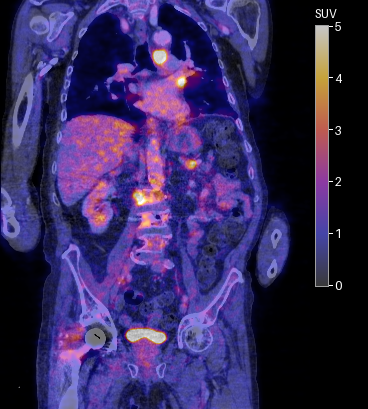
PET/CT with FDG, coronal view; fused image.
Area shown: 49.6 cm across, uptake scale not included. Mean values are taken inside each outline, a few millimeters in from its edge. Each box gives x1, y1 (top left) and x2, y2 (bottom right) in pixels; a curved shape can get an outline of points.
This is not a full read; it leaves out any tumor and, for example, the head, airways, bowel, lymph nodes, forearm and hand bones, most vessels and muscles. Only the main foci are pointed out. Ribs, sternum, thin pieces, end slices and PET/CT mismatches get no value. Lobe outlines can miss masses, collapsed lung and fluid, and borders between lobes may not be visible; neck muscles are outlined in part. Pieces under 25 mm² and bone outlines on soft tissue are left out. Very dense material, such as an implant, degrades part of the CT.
The plane lies in the middle of the trunk.
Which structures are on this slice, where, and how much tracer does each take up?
Anatomy and uptake:
- Left adrenal gland: x1=178 y1=157 x2=191 y2=168
- Right adrenal gland: x1=115 y1=168 x2=120 y2=172
- Urinary bladder: x1=127 y1=331 x2=165 y2=342; peak over SUV 5, where the scale ends
- Left kidney: x1=200 y1=188 x2=207 y2=197
- Right kidney: x1=82 y1=181 x2=114 y2=233; SUVmean about 2.2
- Liver: x1=57 y1=115 x2=132 y2=206; SUVmean about 2.0
- Left lower lobe: x1=207 y1=110 x2=213 y2=112 and x1=193 y1=112 x2=198 y2=115
- Right lower lobe: x1=67 y1=33 x2=144 y2=126; SUVmean about 0.6
- Left upper lobe: outline 166,3 191,18 210,40 221,75 221,78 217,81 217,85 220,86 217,90 220,93 223,89 225,97 222,98 225,100 222,102 233,110 229,113 219,113 223,111 221,108 212,109 211,105 214,103 210,103 202,95 203,82 200,86 199,98 202,101 201,103 210,109 204,110 203,106 195,104 194,106 198,112 193,111 184,95 187,78 198,71 198,74 203,72 205,74 208,69 198,66 193,70 194,64 191,58 178,58 171,51 171,39 173,36 169,30 159,24 159,7 and x1=233 y1=112 x2=236 y2=118; SUVmean about 0.6
- Right upper lobe: x1=86 y1=13 x2=132 y2=62; SUVmean about 0.5
- Pancreas: x1=197 y1=157 x2=212 y2=171
- Stomach: x1=168 y1=125 x2=201 y2=152; SUVmean about 1.6
- Left atrium: x1=143 y1=81 x2=179 y2=116; SUVmean about 2.3
- Aorta: x1=146 y1=134 x2=163 y2=187 and x1=153 y1=31 x2=170 y2=43; SUVmean about 2.1
- Left iliac artery: x1=164 y1=258 x2=172 y2=268 and x1=182 y1=295 x2=187 y2=300
- Right iliac artery: x1=118 y1=275 x2=123 y2=283
- Left iliac vein: x1=150 y1=260 x2=163 y2=272 and x1=179 y1=301 x2=186 y2=313; SUVmean about 1.5
- Right iliac vein: x1=123 y1=258 x2=133 y2=274 and x1=110 y1=283 x2=117 y2=298; SUVmean about 1.5
- Inferior vena cava: x1=127 y1=149 x2=135 y2=160
- Portal and splenic vein: x1=194 y1=159 x2=201 y2=163
- Pulmonary artery: x1=161 y1=55 x2=178 y2=71; SUVmean about 1.3
- Left gluteus medius: x1=237 y1=301 x2=239 y2=312
- Right gluteus medius: x1=54 y1=262 x2=70 y2=326; SUVmean about 1.0
- Left gluteus minimus: x1=223 y1=288 x2=238 y2=321; SUVmean about 1.1
- Right gluteus minimus: x1=70 y1=283 x2=81 y2=325; SUVmean about 1.1
- Left iliopsoas: outline 183,256 187,258 191,266 196,287 201,295 212,290 224,275 224,283 221,289 217,291 210,302 194,312 189,311 189,297 183,279 and x1=209 y1=339 x2=224 y2=370; SUVmean about 1.1
- Right iliopsoas: outline 131,211 133,236 130,248 119,274 109,288 107,299 105,302 101,302 84,283 81,263 83,261 87,265 91,274 99,282 104,278 110,252 117,244; SUVmean about 1.4
- Left ilium and acetabulum: outline 232,268 239,271 241,282 237,281 231,285 224,302 217,309 213,322 205,326 199,325 192,328 185,336 184,334 182,336 182,345 179,347 178,326 182,318 202,311 214,299 218,291 222,289; SUVmean about 1.3
- Left pubic bone: x1=156 y1=361 x2=164 y2=377; SUVmean about 1.0
- Right hip bone: outline 71,243 76,245 79,251 78,266 83,283 106,308 114,324 116,349 108,350 110,340 98,332 94,325 82,325 80,322 82,313 81,294 68,261 62,257 63,252; SUVmean about 1.0
- Right pubic bone: x1=128 y1=363 x2=137 y2=377
- Left femur: x1=184 y1=325 x2=211 y2=351; SUVmean about 0.7
- Right femur: x1=58 y1=359 x2=79 y2=408 and x1=85 y1=327 x2=105 y2=350 and x1=60 y1=351 x2=65 y2=355; SUVmean about 0.3
- Left humerus: x1=226 y1=0 x2=259 y2=49; SUVmean about 0.5
- Right humerus: x1=12 y1=72 x2=33 y2=147 and x1=29 y1=14 x2=48 y2=34 and x1=1 y1=188 x2=11 y2=210; SUVmean about 0.6
- Left scapula: x1=206 y1=0 x2=227 y2=12; SUVmean about 0.9
- Right scapula: x1=46 y1=11 x2=72 y2=41 and x1=31 y1=0 x2=44 y2=5; SUVmean about 0.9
- Vertebrae (parts of six levels): x1=126 y1=0 x2=147 y2=11 and x1=133 y1=13 x2=142 y2=17 and x1=139 y1=196 x2=156 y2=204 and x1=137 y1=209 x2=168 y2=227 and x1=135 y1=234 x2=170 y2=252 and x1=130 y1=252 x2=143 y2=263; SUVmean about 2.0
- Right ribs: x1=97 y1=0 x2=126 y2=13 and x1=79 y1=28 x2=86 y2=37 and x1=72 y1=51 x2=76 y2=58 and x1=67 y1=66 x2=71 y2=74 and x1=63 y1=80 x2=69 y2=88 and x1=61 y1=93 x2=66 y2=102 and x1=61 y1=109 x2=66 y2=120 and x1=57 y1=132 x2=60 y2=142 and x1=51 y1=161 x2=55 y2=172 and x1=52 y1=193 x2=59 y2=204
- Left ribs: x1=150 y1=0 x2=154 y2=3 and x1=175 y1=6 x2=189 y2=15 and x1=198 y1=23 x2=205 y2=30 and x1=212 y1=43 x2=216 y2=50 and x1=218 y1=59 x2=222 y2=68 and x1=223 y1=76 x2=227 y2=85 and x1=228 y1=93 x2=233 y2=103 and x1=236 y1=118 x2=242 y2=130 and x1=244 y1=140 x2=250 y2=151 and x1=249 y1=168 x2=252 y2=177 and x1=254 y1=196 x2=257 y2=200
There is a focus of increased uptake in the chest, left of the midline, next to the pulmonary artery (peak over SUV 5, where the scale ends), at x1=152 y1=49 x2=166 y2=65. A focus of increased uptake lies in the chest, left of the midline, next to the left upper lobe, at x1=176 y1=74 x2=186 y2=85; peak over SUV 5, where the scale ends. Focal uptake in the abdomen, near the midline, next to the spine, at x1=134 y1=192 x2=146 y2=203: peak over SUV 5, where the scale ends. Focal uptake in the chest, left of the midline, next to the left upper lobe, at x1=190 y1=71 x2=195 y2=75: peak SUV 3.0 in this picture. At the edge of a vertebra, degenerative change or muscle can take up FDG; infection, inflammation or a tumor can look the same.
There is increased uptake at x1=190 y1=161 x2=194 y2=166 (peak SUV 4.9 in this picture).